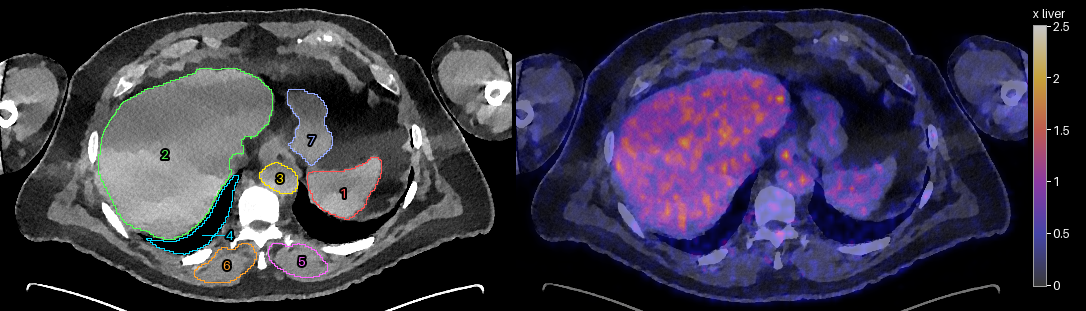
[18F]FDG PET/CT, transverse slice; CT on the left, PET fused with CT on the right.
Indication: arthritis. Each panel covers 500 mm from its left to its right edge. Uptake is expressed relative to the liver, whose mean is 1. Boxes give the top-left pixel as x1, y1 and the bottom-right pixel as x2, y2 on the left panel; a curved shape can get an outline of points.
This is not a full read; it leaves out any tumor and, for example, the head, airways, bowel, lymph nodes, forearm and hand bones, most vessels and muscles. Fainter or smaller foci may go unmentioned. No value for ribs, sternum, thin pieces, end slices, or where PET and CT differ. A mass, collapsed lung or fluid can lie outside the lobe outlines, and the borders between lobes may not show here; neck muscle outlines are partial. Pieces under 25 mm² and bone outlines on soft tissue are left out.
Level of the lung bases and upper abdomen.
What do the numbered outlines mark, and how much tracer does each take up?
1: spleen, about 0.7 x liver
2: liver, here 1.0 times the whole liver's mean
3: aorta, about 0.9 x liver
4: lower lobe of the right lung, about 0.2 x liver
5: left paraspinal muscles, about 0.3 x liver
6: right paraspinal muscles, about 0.3 x liver
7: stomach with its contents, about 0.5 x liver
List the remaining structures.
Lower lobe of the left lung: outline 299,185 306,189 308,202 328,218 339,222 363,225 395,211 380,228 366,236 347,242 327,242 308,233 293,211; about 0.2 x liver
IVC: x1=230 y1=154 x2=240 y2=162
Left humerus: x1=485 y1=79 x2=510 y2=105; about 0.3 x liver
Right humerus: x1=0 y1=100 x2=17 y2=127; about 0.3 x liver
Vertebrae (parts of two levels): x1=238 y1=186 x2=279 y2=223 and x1=238 y1=226 x2=280 y2=246 and x1=284 y1=237 x2=291 y2=243 and x1=231 y1=238 x2=236 y2=246 and x1=258 y1=252 x2=265 y2=268; about 0.5 x liver
Right ribs: x1=115 y1=78 x2=131 y2=94 and x1=89 y1=132 x2=97 y2=162 and x1=101 y1=203 x2=126 y2=237 and x1=181 y1=249 x2=211 y2=263
Left ribs: x1=381 y1=75 x2=397 y2=92 and x1=412 y1=124 x2=420 y2=146 and x1=405 y1=181 x2=416 y2=206 and x1=323 y1=237 x2=373 y2=254